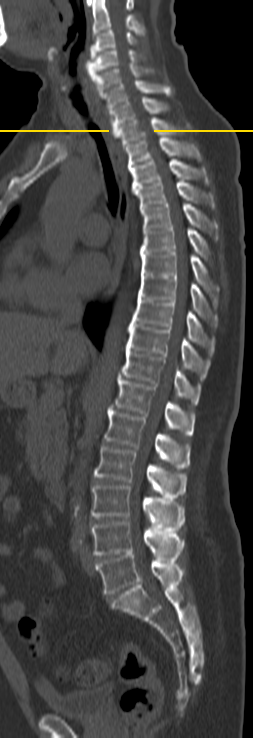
The yellow line on this side view shows where the following axial slice lies.
The line runs through the body of T1.
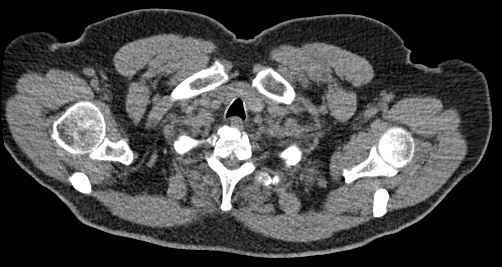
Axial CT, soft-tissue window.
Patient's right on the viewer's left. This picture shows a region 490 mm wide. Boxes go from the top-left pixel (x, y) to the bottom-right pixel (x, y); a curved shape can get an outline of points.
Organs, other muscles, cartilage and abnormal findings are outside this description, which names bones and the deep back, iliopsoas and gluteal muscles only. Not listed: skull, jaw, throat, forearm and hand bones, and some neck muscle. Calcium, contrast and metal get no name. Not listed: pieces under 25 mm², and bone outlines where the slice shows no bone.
Part of C7: (220, 127) to (237, 132). T1: (206, 133) to (254, 209). Part of T2 at (258, 173) to (270, 183). Left rib 1: (281, 147) to (299, 164). The right rib 1 is at (175, 138) to (197, 154). Left clavicle at (253, 70) to (296, 103). Right clavicle at (171, 63) to (226, 100). Left humerus at (375, 127) to (414, 170). The right humerus is at (53, 102) to (105, 154). The left scapula is at (344, 146) to (397, 182) and (373, 187) to (388, 216). The right scapula is at (88, 138) to (132, 163) and (69, 173) to (90, 192). Left paraspinal muscles: (235, 179) to (268, 212). The right paraspinal muscles are at (189, 168) to (220, 203).